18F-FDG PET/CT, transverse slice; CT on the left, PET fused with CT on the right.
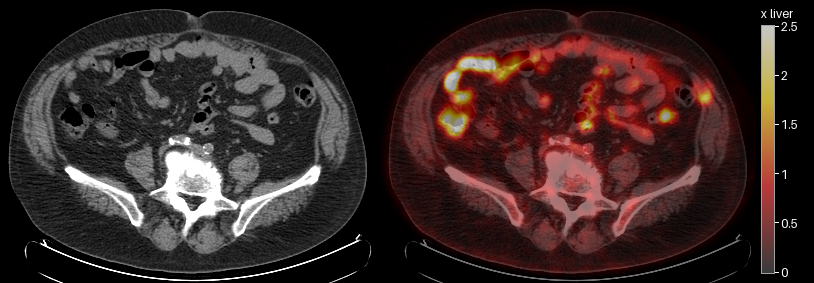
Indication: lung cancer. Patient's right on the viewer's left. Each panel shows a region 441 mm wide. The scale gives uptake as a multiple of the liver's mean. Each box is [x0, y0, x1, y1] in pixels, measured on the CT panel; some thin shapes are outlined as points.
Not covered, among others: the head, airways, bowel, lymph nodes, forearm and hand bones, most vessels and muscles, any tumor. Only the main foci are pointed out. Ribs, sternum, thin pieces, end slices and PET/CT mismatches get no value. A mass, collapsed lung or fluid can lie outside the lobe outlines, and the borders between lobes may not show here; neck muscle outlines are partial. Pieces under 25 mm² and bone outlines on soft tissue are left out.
Pelvic level.
Structures:
Left common iliac artery: [203, 143, 213, 154]
Right iliac artery: [169, 135, 190, 144]
Left iliac vein: [189, 144, 210, 160]
Right iliac vein: [159, 145, 167, 154]
Left paraspinal muscles: [191, 222, 229, 251]; about 0.3 x liver
Right paraspinal muscles: [145, 208, 181, 247]; about 0.3 x liver
Left gluteus medius: [250, 187, 314, 228]; about 0.2 x liver
Right gluteus medius: [72, 185, 124, 217]; about 0.3 x liver
Left psoas muscle: [229, 154, 257, 185]; about 0.4 x liver
Left iliopsoas muscle: [251, 184, 269, 195]
Right psoas muscle: [126, 150, 153, 184]; about 0.3 x liver
Right iliopsoas muscle: [109, 180, 122, 187]
Left iliac bone: outline 315,166 319,167 319,174 313,183 275,197 252,216 240,234 234,234 233,225 247,200 282,189; about 0.6 x liver
Right iliac bone: outline 68,166 130,194 142,214 141,224 134,225 124,209 106,193 73,179 66,171; about 0.5 x liver
Vertebra: [150, 163, 235, 234]; about 0.5 x liver
Further areas of uptake in the abdomen or pelvis: [79, 58, 116, 70], [62, 114, 84, 133], [65, 71, 79, 90], [281, 112, 289, 120], [77, 93, 86, 100] and [204, 123, 209, 127]; brightest of these: peak above the display maximum of 2.5 x liver.